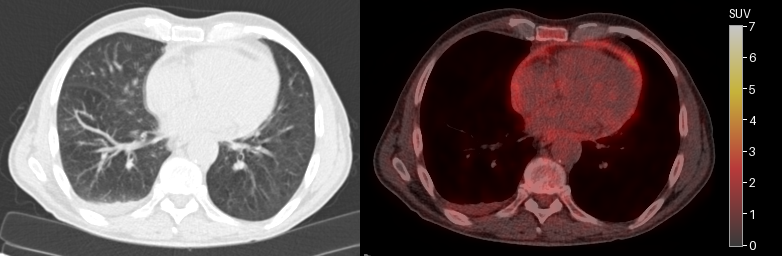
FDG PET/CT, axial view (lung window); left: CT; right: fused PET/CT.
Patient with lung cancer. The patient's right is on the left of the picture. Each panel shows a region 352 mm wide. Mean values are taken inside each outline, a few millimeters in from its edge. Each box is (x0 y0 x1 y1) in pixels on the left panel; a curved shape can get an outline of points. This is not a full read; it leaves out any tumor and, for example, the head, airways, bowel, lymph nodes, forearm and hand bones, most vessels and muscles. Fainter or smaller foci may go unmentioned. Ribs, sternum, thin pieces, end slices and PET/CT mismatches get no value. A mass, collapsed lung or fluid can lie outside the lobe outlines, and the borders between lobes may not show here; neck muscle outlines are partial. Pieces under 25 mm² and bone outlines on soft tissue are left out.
The slice passes through the chest.
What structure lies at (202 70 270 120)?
Left ventricle, mean SUV 1.2.
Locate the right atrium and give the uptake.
At (146 63 193 111); mean SUV 1.5.
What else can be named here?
Left atrium: (168 99 231 131); mean SUV 1.3
Right paraspinal muscles: (132 213 171 234); mean SUV 0.7
Sternum: (171 26 204 41)
Left ribs: (269 32 313 75) and (315 107 322 135) and (305 155 318 186) and outline 203,188 207,201 217,211 231,219 233,223 216,220 207,213 199,202 199,195 and (265 200 298 228)
Left paraspinal muscles: (182 215 227 235); mean SUV 0.7
Vertebrae (parts of two levels): (158 158 201 194) and (162 200 171 205) and (188 200 196 206) and (162 206 196 222)
Lower lobe of the left lung: (206 109 314 220); mean SUV 0.4
Aorta: (188 136 217 165); mean SUV 1.2
Heart muscle: outline 260,59 270,61 278,72 278,94 264,120 253,128 240,129 234,121 250,118 266,102 271,86 268,73 264,69 252,69 228,85 208,83 215,76; mean SUV 1.3
Lower lobe of the right lung: (57 86 170 202); mean SUV 0.4
Right scapula: (29 159 45 180)
Right ribs: (51 64 68 105) and (49 129 57 155) and (54 167 70 197) and (130 188 161 217) and (81 210 107 225)
Middle lobe of the right lung: (61 32 165 112); mean SUV 0.3
Right ventricle: (185 47 251 85); mean SUV 1.2
Upper lobe of the left lung: (258 38 313 120); mean SUV 0.3